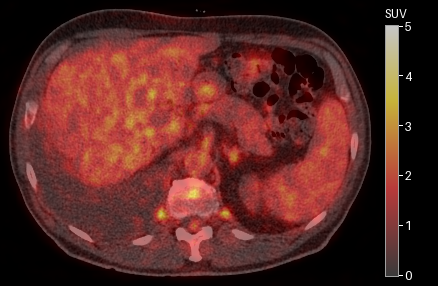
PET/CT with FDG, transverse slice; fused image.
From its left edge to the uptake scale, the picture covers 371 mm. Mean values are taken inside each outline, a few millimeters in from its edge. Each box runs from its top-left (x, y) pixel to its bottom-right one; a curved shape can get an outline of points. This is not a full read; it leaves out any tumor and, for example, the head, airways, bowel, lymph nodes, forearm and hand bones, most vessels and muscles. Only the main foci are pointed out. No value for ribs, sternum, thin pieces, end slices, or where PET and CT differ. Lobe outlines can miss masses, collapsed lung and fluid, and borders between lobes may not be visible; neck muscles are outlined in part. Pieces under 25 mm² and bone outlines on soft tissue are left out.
Abdominal level.
Outlined structures:
Left adrenal gland: (223, 145) to (245, 162)
Right adrenal gland: (149, 149) to (161, 161)
Left kidney: (238, 174) to (259, 210)
Liver: (45, 37) to (216, 185); SUVmean 1.9
Pancreas: (198, 95) to (271, 154); SUVmean 1.4, below the liver
Spleen: (263, 100) to (347, 221); SUVmean 1.8, similar to the liver
Stomach: (192, 71) to (225, 101); SUVmean 1.8, similar to the liver
Aorta: (185, 149) to (211, 176); SUVmean 2.0, similar to the liver
Inferior vena cava: (152, 139) to (176, 148)
Portal and splenic vein: (209, 114) to (230, 128) and (162, 103) to (167, 108)
Left deep back muscles: (202, 232) to (279, 264); SUVmean 0.6
Right deep back muscles: (126, 235) to (188, 264); SUVmean 0.6
Vertebrae (parts of two levels): (168, 178) to (210, 201) and (203, 226) to (211, 236) and (175, 228) to (182, 238) and (178, 231) to (208, 261)
Right ribs: (25, 102) to (36, 125) and (26, 162) to (34, 187) and (69, 225) to (91, 241) and (132, 235) to (152, 244)
Left ribs: (351, 132) to (356, 157) and (306, 211) to (325, 228) and (232, 229) to (253, 239)